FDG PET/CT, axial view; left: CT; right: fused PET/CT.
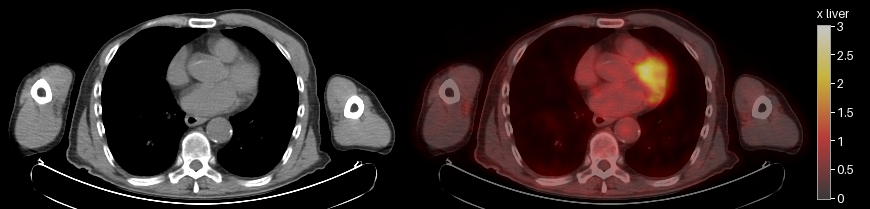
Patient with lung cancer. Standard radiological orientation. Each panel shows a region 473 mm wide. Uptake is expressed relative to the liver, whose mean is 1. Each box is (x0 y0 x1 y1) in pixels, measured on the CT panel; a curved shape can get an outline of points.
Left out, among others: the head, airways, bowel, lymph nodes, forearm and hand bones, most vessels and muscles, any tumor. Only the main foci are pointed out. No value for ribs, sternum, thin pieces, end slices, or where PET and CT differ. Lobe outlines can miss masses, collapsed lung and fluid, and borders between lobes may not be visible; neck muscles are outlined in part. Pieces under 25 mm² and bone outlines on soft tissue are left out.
The slice passes through the chest.
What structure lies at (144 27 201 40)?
Right upper lobe.
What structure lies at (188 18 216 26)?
Sternum.
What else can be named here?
Right deep back muscles: (162 177 191 192)
Right ribs: (105 46 117 63) and (94 83 100 96) and (94 104 101 115) and (97 122 104 136) and (104 146 112 165) and (129 178 160 185)
Aorta: (189 59 219 81) and (206 117 232 141); mean uptake 0.8 times the liver's
Right humerus: (31 79 51 103); mean uptake 0.2 times the liver's
Vertebrae (parts of two levels): (170 133 220 182) and (194 183 197 191); mean uptake 0.7 times the liver's
Left atrium: (181 82 236 116); mean uptake 0.8 times the liver's
Myocardium: (224 58 260 102); peak uptake 2.5 times the liver's mean
Left deep back muscles: (199 178 232 192)
Left ribs: (276 43 289 59) and (297 77 302 91) and (298 105 303 116) and (293 125 300 137) and (283 148 291 163) and (243 176 271 185)
Left upper lobe: (225 27 297 108); mean uptake 0.2 times the liver's
Right lower lobe: (102 93 187 175); mean uptake 0.3 times the liver's
Right atrium: (165 47 188 86); mean uptake 0.8 times the liver's
Left lower lobe: (217 100 297 176); mean uptake 0.3 times the liver's
Right ventricle: (207 38 239 63); mean uptake 0.7 times the liver's
Left humerus: (344 96 363 118); mean uptake 0.2 times the liver's
Right middle lobe: (102 31 187 101); mean uptake 0.2 times the liver's
Left ventricle: (220 70 249 97)